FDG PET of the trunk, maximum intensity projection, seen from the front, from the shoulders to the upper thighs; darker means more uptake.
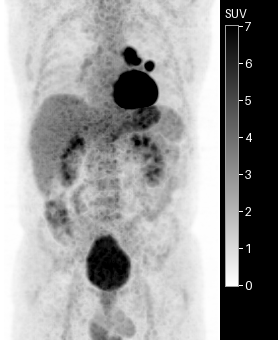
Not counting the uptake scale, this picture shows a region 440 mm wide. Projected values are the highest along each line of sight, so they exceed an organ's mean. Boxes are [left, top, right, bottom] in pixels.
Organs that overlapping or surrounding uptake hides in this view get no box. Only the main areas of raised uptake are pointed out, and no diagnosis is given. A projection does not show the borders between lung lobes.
From top to bottom:
- Heart: [83, 63, 159, 110]; peak over SUV 7, where the scale ends
- Liver: [28, 94, 149, 193]; projected value about SUV 3.6
- Left kidney: [125, 130, 170, 190]; peak over SUV 7, where the scale ends
- Right kidney: [52, 131, 90, 189]; peak over SUV 7, where the scale ends
- Urinary bladder: [85, 234, 131, 295]; peak over SUV 7, where the scale ends
Focal uptake over the pulmonary artery, at [120, 45, 142, 67]: peak over SUV 7, where the scale ends. There is a focus of increased uptake in the left lung field, in or next to the left upper lobe (peak over SUV 7, where the scale ends), at [144, 60, 154, 72].
Further increased uptake at [58, 209, 66, 216] and [61, 217, 66, 223] (brightest of these: peak SUV 5.5 in this picture) lies outside the named organs, though on this projection it may overlap them.